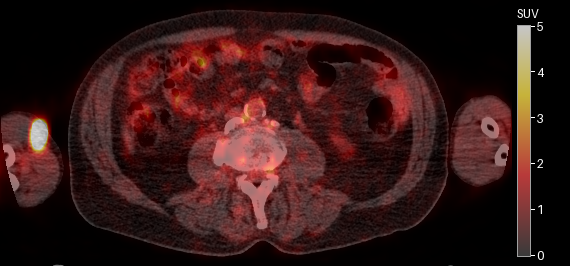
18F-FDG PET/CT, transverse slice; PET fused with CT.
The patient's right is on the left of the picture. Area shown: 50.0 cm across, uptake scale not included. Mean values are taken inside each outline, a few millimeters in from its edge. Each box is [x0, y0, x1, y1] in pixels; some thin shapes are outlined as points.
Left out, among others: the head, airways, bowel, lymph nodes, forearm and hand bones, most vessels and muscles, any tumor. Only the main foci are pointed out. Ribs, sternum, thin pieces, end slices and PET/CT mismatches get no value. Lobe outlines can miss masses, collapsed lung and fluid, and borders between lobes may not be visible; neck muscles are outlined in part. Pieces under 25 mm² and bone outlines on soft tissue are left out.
Abdominal level.
| Structure | Location | Uptake |
|---|---|---|
| liver | [123, 129, 133, 151] | - |
| aorta | [244, 98, 265, 118] | SUVmean about 1.7 |
| inferior vena cava | [226, 107, 242, 117] | - |
| left deep back muscles | [269, 189, 333, 235] | SUVmean about 0.6 |
| right deep back muscles | [180, 193, 251, 237] | SUVmean about 0.6 |
| left psoas | [288, 130, 322, 177] | SUVmean about 0.7 |
| right psoas | [189, 135, 217, 183] | SUVmean about 0.8 |
| vertebrae (parts of two levels) | [224, 118, 242, 132] and [272, 121, 277, 125] and [214, 136, 285, 171] and [237, 175, 245, 185] and [269, 175, 277, 185] and [241, 181, 273, 228] | SUVmean about 1.0 |
A focus of increased uptake lies at the level of the abdomen, 21 cm right of the midline, at [31, 119, 47, 149]; peak over SUV 5, where the scale ends.